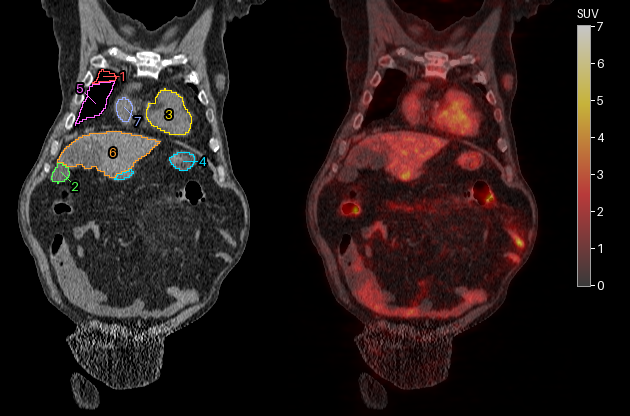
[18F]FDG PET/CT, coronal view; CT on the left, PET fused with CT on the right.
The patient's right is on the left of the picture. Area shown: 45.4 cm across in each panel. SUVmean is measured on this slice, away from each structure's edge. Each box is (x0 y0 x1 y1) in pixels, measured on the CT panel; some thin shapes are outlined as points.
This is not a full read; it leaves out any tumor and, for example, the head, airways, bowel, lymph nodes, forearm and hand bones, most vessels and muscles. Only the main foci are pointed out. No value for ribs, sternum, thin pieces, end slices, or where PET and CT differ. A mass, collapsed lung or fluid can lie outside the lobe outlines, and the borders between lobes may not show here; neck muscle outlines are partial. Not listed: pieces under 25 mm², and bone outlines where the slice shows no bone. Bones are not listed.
The plane lies in the front part of the trunk.
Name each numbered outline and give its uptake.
1: upper lobe of the right lung
2: gallbladder, mean SUV 0.7, well below the liver
3: right ventricle, mean SUV 2.9, above the liver
4: stomach with its contents, mean SUV 2.2; within 1 cm of its outline or inside it: SUV up to 4.2 here
5: middle lobe of the right lung, mean SUV 0.3, well below the liver
6: liver, mean SUV 1.9
7: right atrium, mean SUV 2.2, above the liver
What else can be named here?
Upper lobe of the left lung: (191 84 197 91)
There is increased uptake outside the named organs at (228 240 232 244) (SUV up to 5.0 here).